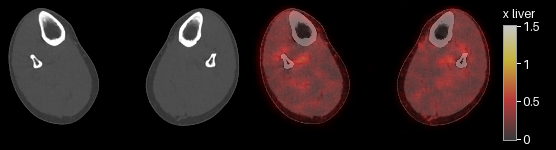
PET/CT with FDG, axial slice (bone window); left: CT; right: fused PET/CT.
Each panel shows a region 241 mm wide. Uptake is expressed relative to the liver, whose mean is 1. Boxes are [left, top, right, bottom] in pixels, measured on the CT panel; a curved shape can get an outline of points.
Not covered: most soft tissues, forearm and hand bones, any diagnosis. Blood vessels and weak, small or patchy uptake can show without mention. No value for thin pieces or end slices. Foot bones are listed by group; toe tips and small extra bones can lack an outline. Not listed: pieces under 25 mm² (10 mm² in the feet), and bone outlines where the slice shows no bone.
Lower legs.
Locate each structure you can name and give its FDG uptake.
Outlined structures:
- Left fibula: [206, 53, 216, 67]
- Right fibula: [30, 53, 41, 68]
- Left tibia: [179, 11, 204, 47]; mean uptake 0.1 times the liver's
- Right tibia: [37, 10, 66, 45]; mean uptake 0.1 times the liver's